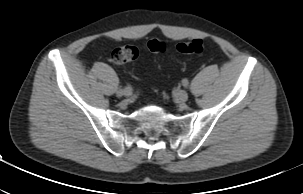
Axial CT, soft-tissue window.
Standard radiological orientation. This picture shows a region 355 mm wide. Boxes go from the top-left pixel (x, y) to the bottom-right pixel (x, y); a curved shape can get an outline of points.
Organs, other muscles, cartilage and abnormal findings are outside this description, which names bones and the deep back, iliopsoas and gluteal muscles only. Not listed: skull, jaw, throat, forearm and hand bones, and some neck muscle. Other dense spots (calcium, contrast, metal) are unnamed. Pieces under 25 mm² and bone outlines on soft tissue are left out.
Pelvis.
The left iliac bone is at outline (250, 57) (256, 61) (248, 77) (244, 96) (217, 118) (195, 151) (181, 157) (178, 150) (191, 134) (197, 114) (218, 105) (234, 89). Right iliac bone: outline (53, 50) (58, 51) (75, 91) (89, 105) (106, 112) (108, 126) (122, 142) (120, 155) (115, 155) (104, 146) (86, 114) (60, 89) (55, 65) (48, 56). The sacrum is at (107, 106) to (195, 157) and (149, 138) to (156, 140). The left paraspinal muscles are at (154, 150) to (173, 165). Right paraspinal muscles: (124, 148) to (145, 164). The left gluteus maximus is at (183, 137) to (267, 170). The right gluteus maximus is at (33, 129) to (114, 169). The left gluteus medius is at outline (265, 77) (271, 80) (274, 91) (271, 124) (264, 130) (233, 134) (207, 143) (207, 138) (216, 127) (256, 99). Right gluteus medius at (30, 76) to (94, 139). The left gluteus minimus is at outline (256, 66) (261, 70) (262, 77) (254, 98) (242, 109) (225, 116) (225, 112) (246, 94) (250, 74). Right gluteus minimus at outline (47, 64) (52, 68) (59, 89) (76, 109) (60, 102) (50, 91) (45, 70). The left iliopsoas muscle is at (190, 56) to (246, 107). Right iliopsoas muscle: (65, 59) to (117, 107).